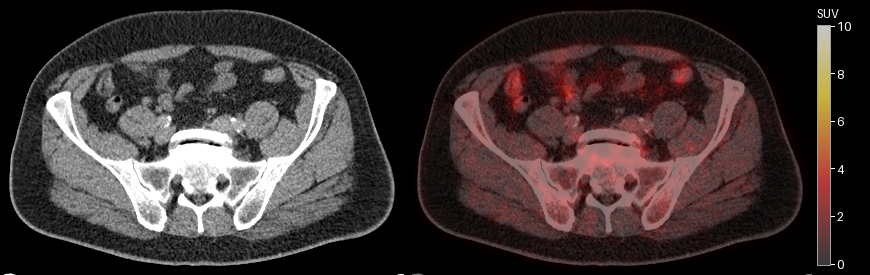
18F-FDG PET/CT, axial slice; left: CT; right: fused PET/CT.
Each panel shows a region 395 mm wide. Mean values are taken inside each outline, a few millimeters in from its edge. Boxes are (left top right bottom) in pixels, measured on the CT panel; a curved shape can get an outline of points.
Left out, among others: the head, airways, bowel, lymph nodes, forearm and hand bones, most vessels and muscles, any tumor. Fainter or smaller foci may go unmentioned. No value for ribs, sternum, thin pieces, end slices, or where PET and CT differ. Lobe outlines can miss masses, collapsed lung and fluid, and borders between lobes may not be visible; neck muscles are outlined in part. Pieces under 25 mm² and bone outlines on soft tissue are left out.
Pelvis.
Structures:
- Left iliac artery: (231 118 244 132)
- Right iliac artery: (159 115 170 126)
- Left iliac vein: (211 118 236 140); SUVmean 1.8
- Right iliac vein: (154 127 171 143)
- Left deep back muscles: (205 209 230 234); SUVmean 0.8
- Right deep back muscles: (168 205 194 234); SUVmean 1.1
- Left gluteus maximus: (255 179 345 235); SUVmean 0.8
- Right gluteus maximus: outline 52,182 59,182 122,213 136,224 138,232 125,234 63,208 49,194; SUVmean 1.0
- Left gluteus medius: outline 337,104 344,105 350,122 351,144 347,161 296,194 272,203 275,188 328,131; SUVmean 0.9
- Right gluteus medius: outline 45,127 54,128 75,152 121,185 128,203 117,206 55,175 43,157 42,133; SUVmean 0.9
- Left iliopsoas: (245 88 316 154); SUVmean 0.9
- Right iliopsoas: (75 107 158 158); SUVmean 0.9
- Left ilium: outline 318,78 335,83 335,93 326,104 320,130 275,183 260,219 248,228 236,228 233,220 236,209 263,177 267,161 291,154 306,137 315,110; SUVmean 1.6
- Right ilium: outline 63,91 70,92 71,113 83,140 110,160 131,161 137,182 156,198 165,212 160,231 138,222 134,204 123,184 106,166 69,139 58,125 46,103; SUVmean 1.5
- Sacrum: (134 144 265 231); SUVmean 1.6
- Vertebra: (172 129 228 140)